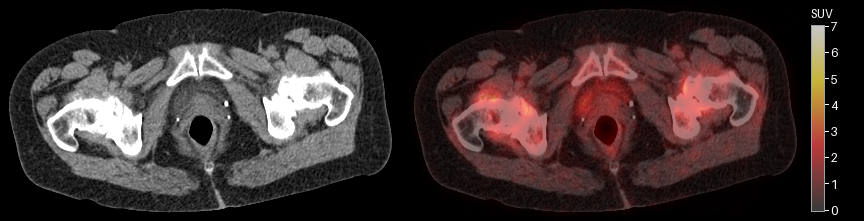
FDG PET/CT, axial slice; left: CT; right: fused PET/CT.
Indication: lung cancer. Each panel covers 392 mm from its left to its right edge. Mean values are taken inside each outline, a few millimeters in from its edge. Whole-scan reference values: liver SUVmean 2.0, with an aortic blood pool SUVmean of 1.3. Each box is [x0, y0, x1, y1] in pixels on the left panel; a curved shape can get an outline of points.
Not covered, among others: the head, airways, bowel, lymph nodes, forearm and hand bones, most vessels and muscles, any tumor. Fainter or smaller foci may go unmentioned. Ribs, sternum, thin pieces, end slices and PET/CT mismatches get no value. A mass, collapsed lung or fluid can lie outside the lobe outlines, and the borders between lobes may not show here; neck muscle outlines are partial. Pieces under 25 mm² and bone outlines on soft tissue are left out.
Pelvic level.
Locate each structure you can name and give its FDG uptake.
| Structure | Location | Uptake |
|---|---|---|
| right femoral artery | [115, 63, 121, 71] | - |
| left gluteus maximus | [232, 123, 354, 186] | SUVmean 0.7 |
| right gluteus maximus | [62, 152, 192, 192] | SUVmean 0.7 |
| left iliopsoas | [285, 49, 317, 71] | SUVmean 1.1 |
| right iliopsoas | [79, 69, 109, 91] | SUVmean 1.2 |
| left acetabulum and ischium | [264, 95, 297, 139] | SUVmean 1.8 |
| left pubic bone | [198, 47, 231, 79] | SUVmean 1.6 |
| right acetabulum and ischium | [105, 112, 141, 156] | SUVmean 1.7 |
| right pubic bone | [167, 50, 195, 86] | SUVmean 1.7 |
| left femur | [278, 72, 353, 125] | SUVmean 1.1 |
| right femur | [47, 96, 123, 150] | SUVmean 1.3 |